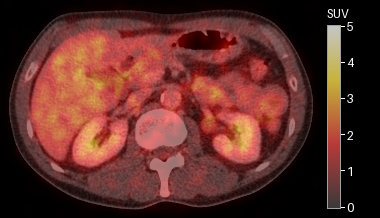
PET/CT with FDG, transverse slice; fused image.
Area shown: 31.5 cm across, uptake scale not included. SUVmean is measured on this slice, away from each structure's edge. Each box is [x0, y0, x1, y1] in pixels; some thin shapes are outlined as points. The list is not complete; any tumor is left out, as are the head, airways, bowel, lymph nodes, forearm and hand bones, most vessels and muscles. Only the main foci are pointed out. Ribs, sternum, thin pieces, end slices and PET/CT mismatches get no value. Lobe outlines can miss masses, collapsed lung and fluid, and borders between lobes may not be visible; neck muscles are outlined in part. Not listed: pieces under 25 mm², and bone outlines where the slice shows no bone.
Abdomen.
On this slice:
- Gallbladder: [90, 69, 117, 87]; SUVmean 2.2, similar to the liver
- Left kidney: [213, 113, 260, 162]; SUVmean 2.2, similar to the liver
- Right kidney: [73, 114, 127, 165]; SUVmean 2.3, similar to the liver
- Liver: [31, 29, 177, 159]; SUVmean 2.1
- Pancreas: [130, 54, 175, 87]; SUVmean 1.7, below the liver
- Stomach: [133, 29, 241, 62]; SUVmean 1.0, below the liver
- Aorta: [161, 88, 180, 107]; SUVmean 1.6, below the liver
- Inferior vena cava: [127, 88, 150, 105]; SUVmean 1.8, similar to the liver
- Portal and splenic vein: [144, 69, 163, 82] and [170, 62, 180, 65]
- Left deep back muscles: [171, 162, 234, 196]; SUVmean 0.7
- Right deep back muscles: [90, 168, 158, 199]; SUVmean 0.7
- Left psoas: [188, 122, 200, 150]
- Right psoas: [127, 134, 137, 156]
- Vertebrae (parts of two levels): [136, 110, 185, 149] and [177, 153, 184, 164] and outline 171,158 178,159 181,164 172,167 168,173 168,195 163,196 160,195 162,181 159,173 151,169 149,164 154,159 165,164; SUVmean 1.0
- Right ribs: [25, 63, 35, 79] and [27, 120, 32, 136] and [51, 163, 63, 172]
- Left ribs: [290, 77, 295, 90] and [290, 119, 294, 133] and [256, 162, 267, 170]